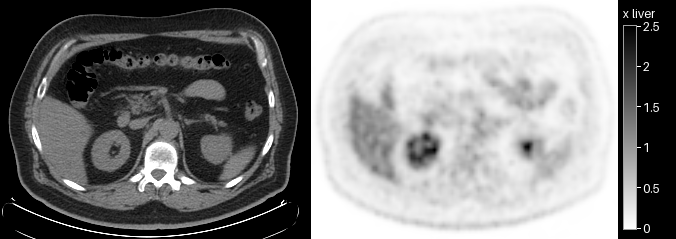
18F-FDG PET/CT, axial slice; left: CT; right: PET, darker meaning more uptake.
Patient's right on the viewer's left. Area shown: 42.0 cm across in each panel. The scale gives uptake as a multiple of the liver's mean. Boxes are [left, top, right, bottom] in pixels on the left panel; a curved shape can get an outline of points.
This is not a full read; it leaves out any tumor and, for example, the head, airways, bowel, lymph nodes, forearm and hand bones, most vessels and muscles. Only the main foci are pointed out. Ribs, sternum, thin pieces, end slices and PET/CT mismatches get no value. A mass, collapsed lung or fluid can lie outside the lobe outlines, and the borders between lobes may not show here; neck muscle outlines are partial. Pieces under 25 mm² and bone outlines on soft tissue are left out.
Abdominal level.
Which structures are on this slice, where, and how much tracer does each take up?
[{"structure": "left adrenal gland", "location": "[184, 119, 198, 124]"}, {"structure": "left kidney", "location": "[201, 134, 232, 164]", "uptake": "mean uptake 1.1 times the liver's"}, {"structure": "right kidney", "location": "[91, 130, 130, 171]", "uptake": "mean uptake 1.5 times the liver's"}, {"structure": "liver", "location": "[38, 96, 92, 184]", "uptake": "mean uptake on this slice 1.1 times the whole liver's mean"}, {"structure": "pancreas", "location": "[129, 94, 150, 114] and [204, 113, 225, 126]", "uptake": "mean uptake 0.5 times the liver's"}, {"structure": "spleen", "location": "[220, 146, 255, 179]", "uptake": "mean uptake 0.7 times the liver's"}, {"structure": "aorta", "location": "[159, 120, 178, 138]", "uptake": "mean uptake 0.8 times the liver's"}, {"structure": "inferior vena cava", "location": "[129, 118, 146, 129]"}, {"structure": "left deep back muscles", "location": "[161, 187, 217, 208]", "uptake": "mean uptake 0.3 times the liver's"}, {"structure": "right deep back muscles", "location": "[97, 185, 153, 206]", "uptake": "mean uptake 0.4 times the liver's"}, {"structure": "vertebra", "location": "[138, 142, 179, 191]", "uptake": "mean uptake 0.7 times the liver's"}, {"structure": "right ribs", "location": "[37, 79, 45, 98] and [32, 126, 40, 149] and [132, 171, 142, 180] and [64, 180, 84, 190]"}, {"structure": "left ribs", "location": "[269, 92, 273, 107] and [263, 135, 272, 154] and [179, 176, 193, 184] and [226, 178, 240, 187]"}]
On PET there is increased uptake at [213, 143, 218, 149], in or next to the left kidney (peak above 2.5 times the liver's mean, the top of the scale). On PET there is increased uptake at [113, 146, 124, 153] and [114, 135, 117, 138], in or next to the right kidney (brightest of these: peak above 2.5 times the liver's mean, the top of the scale).